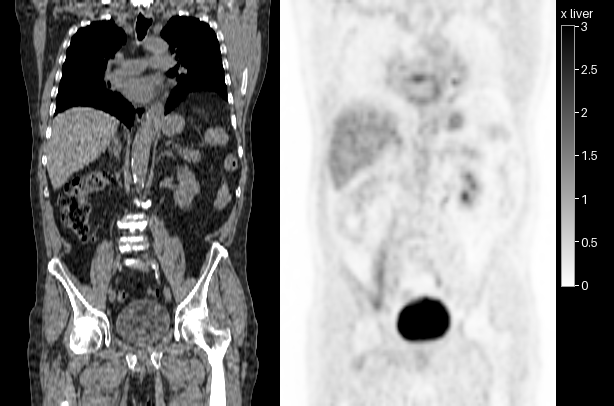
PET/CT with FDG, coronal view; CT on the left, PET in inverted gray scale on the right.
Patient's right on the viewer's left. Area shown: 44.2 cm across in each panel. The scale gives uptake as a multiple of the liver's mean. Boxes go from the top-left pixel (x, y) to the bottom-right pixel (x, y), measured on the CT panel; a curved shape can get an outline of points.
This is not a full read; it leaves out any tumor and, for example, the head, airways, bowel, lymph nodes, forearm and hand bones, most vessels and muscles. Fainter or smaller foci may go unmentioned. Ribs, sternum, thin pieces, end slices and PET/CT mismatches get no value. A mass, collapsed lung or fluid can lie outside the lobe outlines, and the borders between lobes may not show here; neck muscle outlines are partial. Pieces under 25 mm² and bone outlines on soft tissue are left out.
The plane lies in the middle of the trunk.
The left adrenal gland is at (161, 150) to (173, 155). The right adrenal gland is at (108, 131) to (121, 158). Urinary bladder, (116, 306) to (169, 343), peak above 3 times the liver's mean, the top of the scale. Left kidney (174, 166) to (200, 208): mean uptake 1.1 times the liver's. The liver is at (47, 106) to (118, 190), mean uptake on this slice 1.1 times the whole liver's mean. Left lower lobe (166, 72) to (227, 111): mean uptake 0.3 times the liver's. Right lower lobe outline (114, 91) (120, 94) (123, 100) (127, 100) (133, 109) (134, 115) (130, 127) (127, 127) (120, 118) (111, 115) (110, 111) (105, 111) (104, 108) (94, 108) (93, 105) (71, 105) (70, 108) (63, 108) (62, 111) (57, 111) (55, 115) (57, 103) (66, 103) (67, 100) (74, 100) (75, 97) (86, 97) (87, 94) (88, 97) (109, 97): mean uptake 0.3 times the liver's. Right middle lobe, (57, 72) to (113, 102), mean uptake 0.2 times the liver's. Left upper lobe (161, 16) to (223, 80): mean uptake 0.2 times the liver's. Right upper lobe (63, 19) to (126, 71): mean uptake 0.2 times the liver's. Pancreas, (179, 147) to (200, 161), mean uptake 0.8 times the liver's. Spleen, (204, 128) to (227, 146), mean uptake 0.5 times the liver's. Stomach, (162, 112) to (183, 136), mean uptake 1.0 times the liver's. Left atrium, (124, 78) to (155, 102), mean uptake 0.9 times the liver's. The aorta is at (131, 100) to (164, 183) and (144, 37) to (167, 52), mean uptake 0.7 times the liver's. Left iliac artery: (150, 259) to (158, 271). The right iliac artery is at (108, 287) to (111, 293). Left iliac vein at (138, 262) to (149, 271) and (163, 287) to (170, 302). Right iliac vein at (113, 253) to (120, 268) and (109, 290) to (115, 302). The portal and splenic vein is at (175, 144) to (181, 146). Pulmonary artery (116, 59) to (146, 74) and (149, 56) to (175, 68): mean uptake 0.7 times the liver's. Left gluteus medius (218, 259) to (242, 321): mean uptake 0.3 times the liver's. The right gluteus medius is at (43, 284) to (58, 330), mean uptake 0.4 times the liver's. Left gluteus minimus, (207, 275) to (225, 324), mean uptake 0.3 times the liver's. Right gluteus minimus (56, 281) to (69, 327): mean uptake 0.4 times the liver's. Left iliopsoas, outline (157, 222) (161, 222) (169, 237) (178, 240) (183, 259) (184, 278) (198, 277) (201, 265) (208, 253) (207, 268) (181, 302) (176, 302) (174, 299) (173, 290) (165, 277) (157, 255) (155, 233), mean uptake 0.3 times the liver's. The right iliopsoas is at (68, 240) to (111, 311) and (70, 359) to (82, 371), mean uptake 1.0 times the liver's. Left ilium and acetabulum, outline (213, 244) (219, 244) (220, 247) (223, 247) (227, 255) (225, 258) (219, 259) (214, 271) (211, 272) (205, 294) (206, 318) (193, 318) (188, 324) (184, 324) (183, 327) (179, 328) (178, 339) (176, 339) (174, 336) (176, 309) (180, 303) (187, 299) (200, 278) (203, 277) (209, 264), mean uptake 0.3 times the liver's. Left inferior pubic (ischiopubic) ramus: (151, 353) to (162, 368). The right ilium and acetabulum are at outline (51, 259) (58, 259) (64, 274) (69, 278) (82, 299) (92, 309) (97, 309) (98, 312) (106, 315) (110, 334) (108, 346) (106, 346) (103, 333) (97, 333) (96, 330) (91, 330) (90, 327) (76, 327) (74, 324) (74, 312) (66, 287) (55, 274) (51, 274) (49, 271) (48, 265), mean uptake 0.4 times the liver's. Right pubic bone: (126, 353) to (135, 368). Right clavicle: (102, 0) to (109, 2). Left femur (182, 315) to (230, 405): mean uptake 0.1 times the liver's. Right femur, (70, 325) to (101, 355) and (61, 400) to (68, 405), mean uptake 0.2 times the liver's. The left scapula is at (241, 72) to (246, 93). Vertebrae (parts of three levels): (132, 0) to (152, 5) and (129, 222) to (143, 230) and (130, 237) to (141, 239) and (133, 244) to (145, 249). Right ribs: (102, 16) to (110, 21) and (81, 22) to (89, 24) and (70, 28) to (75, 33) and (64, 41) to (69, 46) and (59, 56) to (64, 61) and (56, 72) to (60, 80) and (51, 87) to (57, 96) and (50, 103) to (54, 115) and (46, 128) to (50, 136) and (42, 156) to (45, 165) and (44, 187) to (47, 196). Left ribs: (179, 9) to (187, 15) and (200, 16) to (207, 21) and (210, 22) to (216, 27) and (217, 31) to (222, 40) and (220, 47) to (225, 52) and (223, 59) to (227, 68) and (225, 75) to (230, 83) and (228, 94) to (232, 102) and (232, 116) to (235, 127) and (239, 147) to (241, 155) and (236, 187) to (240, 196).
On PET there is increased uptake at (117, 297) to (169, 339), in or next to the urinary bladder (peak above 3 times the liver's mean, the top of the scale).